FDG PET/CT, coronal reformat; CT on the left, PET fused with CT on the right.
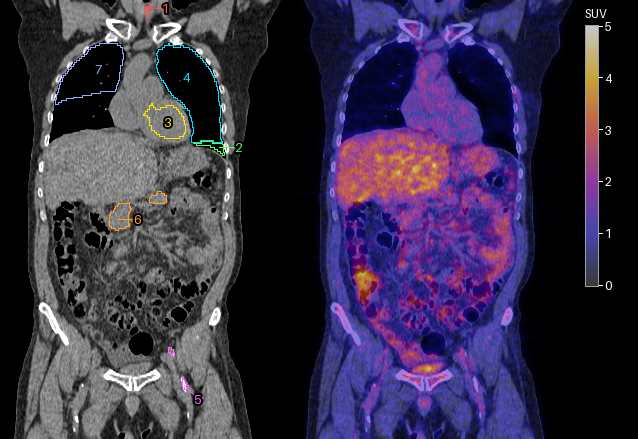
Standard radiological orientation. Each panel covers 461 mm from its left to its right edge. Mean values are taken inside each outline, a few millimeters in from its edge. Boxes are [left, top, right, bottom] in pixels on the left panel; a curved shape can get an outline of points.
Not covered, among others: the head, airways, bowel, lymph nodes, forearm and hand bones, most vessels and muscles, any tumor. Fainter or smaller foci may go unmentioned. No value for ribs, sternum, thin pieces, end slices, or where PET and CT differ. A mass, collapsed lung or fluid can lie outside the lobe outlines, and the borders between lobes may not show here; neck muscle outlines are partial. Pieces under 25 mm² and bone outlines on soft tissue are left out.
The plane lies in the middle of the trunk.
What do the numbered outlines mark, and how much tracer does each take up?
1: left thyroid lobe
2: left lower lobe
3: left ventricle, SUVmean 1.4
4: left upper lobe, SUVmean 0.4
5: left iliac or femoral artery
6: pancreas, SUVmean 1.9
7: right upper lobe, SUVmean 0.5
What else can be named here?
Urinary bladder: [120, 362, 149, 374]; peak SUV 4.8 in this picture
Liver: [43, 129, 156, 209]; SUVmean 2.6
Right middle lobe: [49, 92, 114, 140]; SUVmean 0.5
Spleen: [217, 182, 220, 187]
Stomach: [167, 146, 205, 175]; SUVmean 2.3
Right thyroid lobe: [137, 0, 143, 18]
Myocardium: outline 154,99 175,99 183,105 191,122 192,130 189,138 181,142 159,142 158,140 151,140 144,134 142,116 148,118 150,130 164,139 179,139 186,132 184,116 179,109 173,104 166,104 156,108 153,104; SUVmean 1.4
Right atrium: [109, 90, 138, 130]; SUVmean 1.5
Right ventricle: [139, 116, 141, 127]
Aorta: [123, 53, 150, 108]; SUVmean 1.7
Right external iliac or femoral artery: [92, 347, 96, 354]
Left external iliac or femoral vein: outline 162,353 169,353 171,356 174,369 179,379 178,385 174,384 170,368 161,357; SUVmean 1.7
Right external iliac or femoral vein: [92, 353, 100, 367]
Portal and splenic vein: [133, 201, 150, 207]
Main pulmonary artery: [145, 77, 162, 98]; SUVmean 1.5
Right gluteus minimus: [45, 323, 47, 331]
Left iliopsoas: [176, 315, 208, 384]; SUVmean 0.9
Right iliopsoas: [58, 319, 89, 391]; SUVmean 1.0
Left pubic bone: [133, 370, 159, 391]; SUVmean 2.0
Left ilium: [209, 308, 219, 325]; SUVmean 1.8
Right ilium: outline 41,302 47,304 61,333 66,338 65,344 60,339 60,334 55,333 52,329 48,317 39,309; SUVmean 1.8
Right pubic bone: [104, 370, 131, 391]; SUVmean 2.1
Left clavicle: [153, 23, 179, 42]; SUVmean 1.4
Right clavicle: [106, 19, 130, 38]; SUVmean 1.6
Right ribs: [105, 34, 112, 42] and [83, 47, 87, 53] and [67, 62, 72, 68] and [56, 75, 61, 82] and [51, 94, 55, 100] and [48, 113, 52, 123] and [45, 135, 48, 145] and [39, 161, 42, 170] and [38, 188, 40, 196]
Left ribs: [170, 38, 181, 44] and [196, 49, 202, 53] and [213, 71, 216, 76] and [218, 86, 223, 93] and [221, 103, 224, 112] and [221, 124, 225, 134] and [224, 143, 228, 153] and [227, 169, 230, 177] and [225, 193, 228, 200] and [225, 212, 227, 218]
Increased uptake in or close to the urinary bladder lies at [134, 366, 138, 370]; peak SUV 4.8 in this picture.